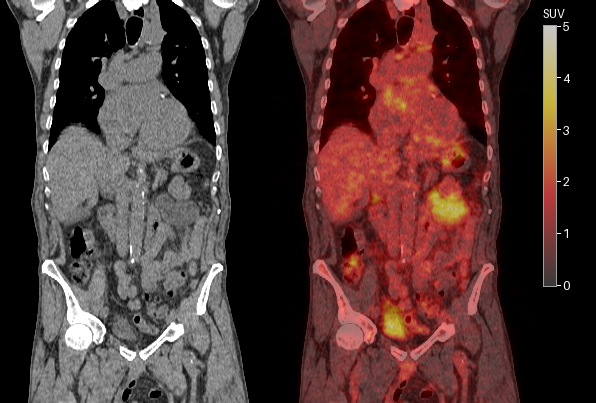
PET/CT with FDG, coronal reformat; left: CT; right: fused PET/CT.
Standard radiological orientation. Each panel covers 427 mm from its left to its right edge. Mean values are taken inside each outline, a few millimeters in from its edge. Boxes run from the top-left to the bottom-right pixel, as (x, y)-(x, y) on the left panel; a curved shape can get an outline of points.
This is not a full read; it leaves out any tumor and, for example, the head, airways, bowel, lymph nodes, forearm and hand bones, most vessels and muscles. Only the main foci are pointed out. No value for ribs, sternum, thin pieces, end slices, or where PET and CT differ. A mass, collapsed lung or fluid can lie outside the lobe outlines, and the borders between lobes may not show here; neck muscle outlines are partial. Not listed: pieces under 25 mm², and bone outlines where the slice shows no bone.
The plane lies in the middle of the trunk.
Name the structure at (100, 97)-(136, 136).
Right atrium, SUVmean 1.5.
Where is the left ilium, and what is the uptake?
Outline (214, 262) (219, 262) (221, 269) (212, 277) (209, 283) (204, 312) (198, 314) (198, 298); SUVmean 1.3.
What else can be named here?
Vertebrae (parts of two levels): (123, 0)-(144, 6) and (130, 7)-(135, 8)
Pancreas: (155, 169)-(167, 181); SUVmean 1.2
Left upper lobe: (157, 0)-(214, 143); SUVmean 0.5
Liver: (46, 137)-(129, 224); SUVmean 1.8
Right ribs: (86, 0)-(97, 6) and (67, 19)-(76, 27) and (59, 39)-(64, 48) and (55, 58)-(60, 68) and (53, 79)-(58, 89) and (51, 96)-(54, 108) and (46, 116)-(52, 128) and (43, 141)-(47, 153) and (43, 167)-(48, 179) and (45, 187)-(48, 192)
Right iliac artery: (100, 300)-(103, 306)
Right humerus: (29, 0)-(55, 10); SUVmean 0.7
Right common iliac artery: (128, 257)-(133, 263)
Pulmonary artery: (123, 52)-(160, 80); SUVmean 1.5
Left atrium: (120, 86)-(160, 115); SUVmean 1.6
Left pubic bone: outline (171, 322) (180, 322) (182, 324) (182, 335) (173, 340) (163, 340) (155, 350) (145, 359) (142, 359) (139, 351) (155, 341); SUVmean 1.3
Left ventricle: (142, 103)-(180, 140); SUVmean 1.6
Gallbladder: (71, 208)-(89, 222)
Inferior vena cava: (112, 171)-(127, 254) and (106, 135)-(127, 158); SUVmean 1.5
Aorta: (130, 172)-(144, 254) and (142, 28)-(163, 42); SUVmean 1.5
Right iliac vein: (100, 307)-(107, 318)
Left ribs: (173, 0)-(182, 5) and (191, 17)-(200, 25) and (201, 37)-(207, 48) and (206, 58)-(209, 66) and (208, 81)-(211, 91) and (210, 101)-(215, 113) and (214, 122)-(219, 134) and (216, 146)-(220, 158) and (212, 171)-(218, 179)
Left humerus: (212, 0)-(235, 6); SUVmean 0.7
Left external iliac or femoral vein: (165, 313)-(174, 323)
Left gluteus minimus: (208, 281)-(218, 310); SUVmean 0.7
Right lower lobe: (48, 122)-(60, 149) and (74, 114)-(96, 121)
Spleen: (204, 178)-(207, 186)
Left iliopsoas: (177, 276)-(210, 353); SUVmean 0.8
Myocardium: outline (166, 97) (174, 97) (182, 103) (190, 128) (184, 140) (169, 147) (153, 147) (142, 140) (140, 134) (141, 124) (147, 136) (154, 141) (171, 139) (181, 128) (177, 107) (169, 102) (163, 102); SUVmean 1.7
Right femur: (65, 324)-(91, 350); SUVmean 1.1
Right pubic bone: (119, 347)-(135, 359); SUVmean 1.3
Left external iliac or femoral artery: (170, 307)-(176, 316)
Stomach: (159, 148)-(199, 171); SUVmean 1.8
Portal and splenic vein: (152, 176)-(158, 186)
Right iliopsoas: (65, 266)-(104, 314) and (63, 356)-(78, 374); SUVmean 0.7
Right gluteus medius: (41, 287)-(53, 327); SUVmean 0.7
Right ilium and acetabulum: outline (46, 259) (50, 259) (53, 262) (81, 310) (96, 317) (101, 322) (105, 336) (100, 342) (92, 340) (93, 336) (86, 327) (73, 325) (67, 320) (67, 298) (62, 285) (53, 276) (42, 271) (42, 264); SUVmean 1.4
Right upper lobe: (59, 0)-(124, 85); SUVmean 0.5
Right scapula: (37, 6)-(53, 20)
Right middle lobe: (53, 81)-(103, 125); SUVmean 0.6
Right gluteus minimus: (51, 277)-(64, 321); SUVmean 0.7
Urinary bladder: (112, 319)-(135, 338); peak SUV 4.4 in this picture
On PET there is increased uptake at (117, 324)-(121, 327), in or next to the urinary bladder (peak SUV 4.4 in this picture).